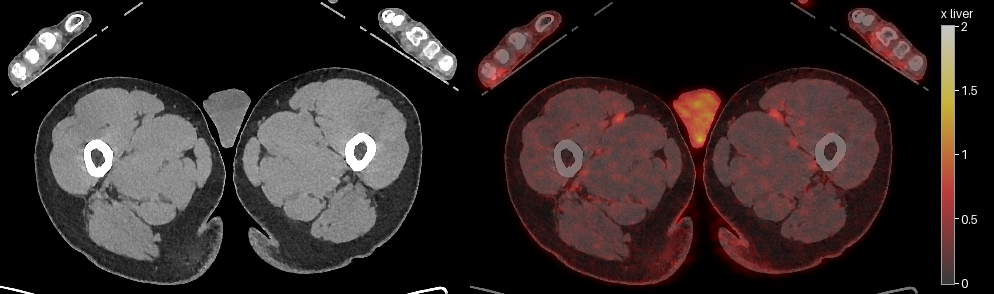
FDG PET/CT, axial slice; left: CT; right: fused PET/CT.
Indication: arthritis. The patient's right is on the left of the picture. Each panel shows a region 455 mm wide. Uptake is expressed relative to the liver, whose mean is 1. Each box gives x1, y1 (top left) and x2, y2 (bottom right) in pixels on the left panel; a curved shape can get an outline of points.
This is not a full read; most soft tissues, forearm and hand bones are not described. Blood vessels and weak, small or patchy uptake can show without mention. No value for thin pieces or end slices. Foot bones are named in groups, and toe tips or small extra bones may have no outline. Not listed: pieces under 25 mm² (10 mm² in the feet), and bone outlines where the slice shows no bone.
The slice passes through the thighs.
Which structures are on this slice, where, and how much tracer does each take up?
[{"structure": "left gluteus maximus", "location": "x1=322 y1=187 x2=371 y2=232", "uptake": "about 0.2 x liver"}, {"structure": "right gluteus maximus", "location": "x1=88 y1=198 x2=152 y2=250", "uptake": "about 0.2 x liver"}, {"structure": "left femur", "location": "x1=345 y1=132 x2=376 y2=171", "uptake": "about 0.1 x liver"}, {"structure": "right femur", "location": "x1=84 y1=138 x2=113 y2=177", "uptake": "about 0.1 x liver"}]
There is a focus of increased uptake between the thighs (up to 1.4 x liver), at x1=205 y1=93 x2=247 y2=144.